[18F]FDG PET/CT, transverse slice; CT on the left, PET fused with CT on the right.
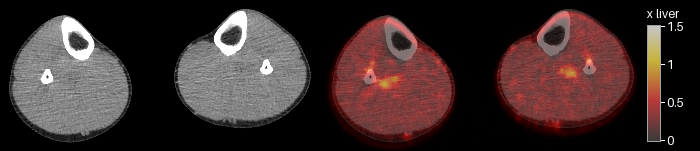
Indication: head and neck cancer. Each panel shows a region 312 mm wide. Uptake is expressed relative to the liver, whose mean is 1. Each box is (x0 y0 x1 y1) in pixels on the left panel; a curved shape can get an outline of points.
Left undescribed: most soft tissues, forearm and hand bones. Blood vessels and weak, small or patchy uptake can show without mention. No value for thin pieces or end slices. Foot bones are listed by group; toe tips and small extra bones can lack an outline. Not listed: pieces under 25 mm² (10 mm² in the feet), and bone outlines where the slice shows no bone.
Lower legs.
The left fibula is at (260 59 272 74). Right fibula: (41 69 52 84). Left tibia (214 11 246 55): about 0.1 x liver. Right tibia, (61 17 93 60), about 0.1 x liver.